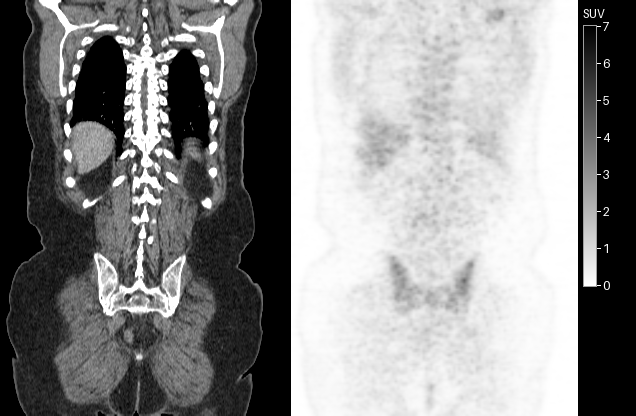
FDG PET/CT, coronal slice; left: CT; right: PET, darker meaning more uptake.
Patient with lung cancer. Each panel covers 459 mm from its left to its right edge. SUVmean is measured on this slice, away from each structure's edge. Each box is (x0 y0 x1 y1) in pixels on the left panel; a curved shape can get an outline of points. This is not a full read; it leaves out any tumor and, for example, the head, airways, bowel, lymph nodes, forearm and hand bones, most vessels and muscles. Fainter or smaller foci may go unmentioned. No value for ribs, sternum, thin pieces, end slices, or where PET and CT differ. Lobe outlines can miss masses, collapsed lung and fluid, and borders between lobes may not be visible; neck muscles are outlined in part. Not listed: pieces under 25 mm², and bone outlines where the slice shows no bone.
The plane lies in the back part of the trunk.
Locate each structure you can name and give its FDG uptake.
Structures:
- Liver: (71 122 114 173); SUVmean 2.0
- Left lower lobe: (167 51 208 155); SUVmean 0.9
- Right lower lobe: (69 58 126 155); SUVmean 0.8
- Right upper lobe: (82 36 122 65); SUVmean 0.7
- Spleen: (186 141 199 160)
- Left deep back muscles: (144 189 191 282) and (148 2 166 51) and (165 182 168 186); SUVmean 0.8
- Right deep back muscles: (97 187 138 284) and (120 0 142 50); SUVmean 0.9
- Left gluteus maximus: (152 283 215 404); SUVmean 0.7
- Right gluteus maximus: (56 275 125 402); SUVmean 0.6
- Left gluteus medius: (184 264 195 282)
- Right gluteus medius: (89 262 95 278)
- Left ilium: (162 255 185 312); SUVmean 2.4
- Right ilium: (94 253 116 310); SUVmean 2.3
- Sacrum and coccyx: (107 270 171 316) and (136 354 142 359); SUVmean 1.9
- Left scapula: outline 218,17 223,17 219,32 221,50 223,52 223,66 220,91 218,96 214,96 213,88 219,83 221,70 218,41 216,36 209,31 201,31 200,29 195,31 191,29 189,31 186,26 193,26 194,24 210,26 and (224 0 237 5); SUVmean 0.9
- Right scapula: outline 40,0 59,0 57,6 71,24 78,26 82,22 87,24 89,22 93,24 94,22 92,27 71,29 62,43 61,83 65,86 63,96 60,93 59,71 60,43 65,30 53,9 42,5; SUVmean 0.8
- Vertebrae (parts of 17 levels): (143 9 146 16) and (143 22 146 31) and (143 34 149 44) and (127 37 134 46) and (160 37 167 46) and (140 45 151 55) and (127 52 165 68) and (132 67 142 81) and (147 69 161 83) and (133 79 139 91) and (148 81 157 98) and (133 94 139 110) and (148 96 156 113) and (131 111 142 132) and (147 111 159 130) and (130 129 159 151) and (155 148 161 156) and (129 150 134 156) and (141 152 153 166) and (155 163 159 173) and (131 165 135 173) and (137 169 154 186) and (131 178 136 192) and (154 178 162 192) and (138 187 154 203) and (132 197 137 203) and (155 199 160 203) and (136 206 147 222) and (131 217 136 222) and (139 227 144 237) and (147 236 151 243) and (137 242 142 256) and (137 257 140 269); SUVmean 1.6
- Right ribs: (93 24 117 31) and (116 36 126 42) and (82 37 91 46) and (77 51 83 59) and (123 51 128 59) and (127 64 131 74) and (72 66 78 76) and (126 79 131 89) and (68 81 74 93) and (124 94 131 104) and (66 99 71 111) and (124 111 131 121) and (64 124 68 136) and (125 129 130 136) and (64 150 70 162) and (121 150 128 158) and (113 176 123 185) and (66 178 72 186) and (82 201 93 207)
- Left ribs: (174 34 195 40) and (166 51 175 59) and (194 51 203 57) and (160 64 167 74) and (200 66 208 76) and (158 79 166 89) and (205 82 211 93) and (158 96 165 106) and (209 101 213 113) and (159 111 167 123) and (210 120 217 134) and (161 129 168 136) and (210 142 215 153) and (163 150 171 156) and (210 169 215 177) and (166 172 174 181) and (204 199 210 207)